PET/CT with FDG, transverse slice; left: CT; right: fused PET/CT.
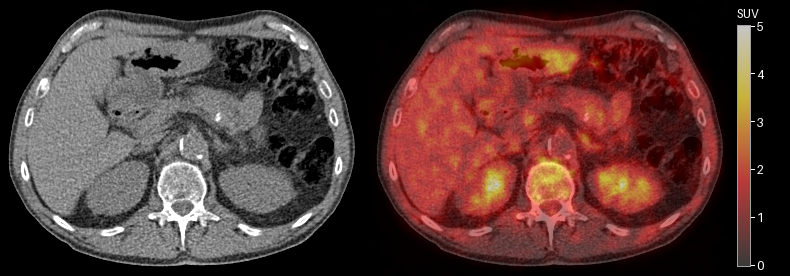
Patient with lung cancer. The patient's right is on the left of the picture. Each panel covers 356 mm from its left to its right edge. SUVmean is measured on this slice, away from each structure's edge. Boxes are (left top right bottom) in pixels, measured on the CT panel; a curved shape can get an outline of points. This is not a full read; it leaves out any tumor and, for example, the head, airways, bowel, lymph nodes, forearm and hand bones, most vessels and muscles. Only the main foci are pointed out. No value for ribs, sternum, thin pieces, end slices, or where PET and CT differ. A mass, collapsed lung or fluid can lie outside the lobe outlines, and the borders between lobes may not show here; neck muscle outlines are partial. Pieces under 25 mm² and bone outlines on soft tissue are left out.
Abdominal level.
Outlined structures:
- Left adrenal gland: (214 135 231 151)
- Right adrenal gland: (134 147 151 152)
- Gallbladder: (94 95 100 100)
- Left kidney: (220 164 294 212); SUVmean 2.5
- Right kidney: (86 161 148 214); SUVmean 2.5
- Liver: (27 33 157 214); SUVmean 1.8
- Pancreas: (140 87 239 134); SUVmean 1.8
- Stomach: (115 41 211 105); SUVmean 2.1
- Aorta: (180 133 206 155); SUVmean 1.2
- Inferior vena cava: (140 132 163 148)
- Portal and splenic vein: (183 106 210 121)
- Left deep back muscles: (187 221 265 255); SUVmean 0.8
- Right deep back muscles: (100 224 177 255); SUVmean 0.7
- Right psoas: (151 195 157 206)
- Vertebra: outline 177,161 200,170 206,187 203,209 217,218 207,217 205,225 201,225 199,217 187,220 183,230 183,249 177,220 166,218 160,223 157,215 149,217 164,208 157,188 161,170; SUVmean 2.7
- Right ribs: (37 79 48 95) and (26 109 33 125) and (21 161 28 178) and (54 215 73 229) and (101 227 122 235)
- Left ribs: (320 81 330 97) and (329 109 337 125) and (335 156 340 172) and (292 213 311 226) and (240 224 260 234)
On PET there is increased uptake at (252 181 256 188), in or next to the left kidney (peak SUV 4.7 in this picture). Increased uptake in or close to the right kidney lies at (119 178 132 191); peak SUV 4.8 in this picture.